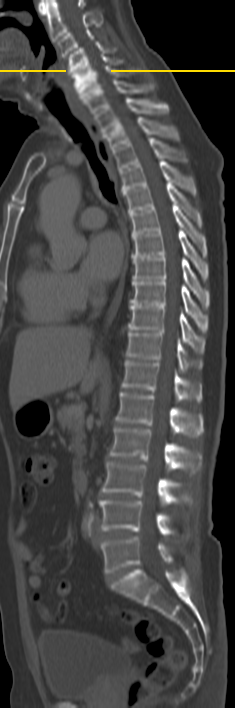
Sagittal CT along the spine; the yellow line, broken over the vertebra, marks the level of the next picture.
The line runs through the body of C5.
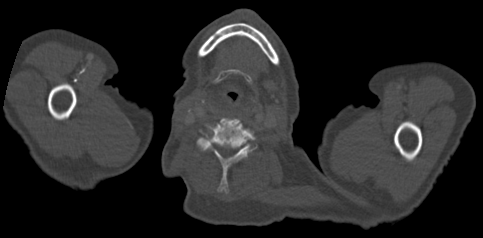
Axial CT, bone window.
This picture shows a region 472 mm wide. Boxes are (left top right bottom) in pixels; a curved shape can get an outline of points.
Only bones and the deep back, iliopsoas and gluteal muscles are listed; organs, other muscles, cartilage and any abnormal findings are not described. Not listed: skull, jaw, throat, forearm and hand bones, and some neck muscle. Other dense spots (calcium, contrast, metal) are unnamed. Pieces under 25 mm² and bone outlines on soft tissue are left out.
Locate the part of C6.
Outline 248,144 257,146 253,152 248,152 247,156 230,164 225,175 228,189 218,191 223,177 223,166 214,149 221,157 230,158.
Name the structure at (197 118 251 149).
C5 vertebra.
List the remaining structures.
Left deep back muscles (part): (232 164 260 192)
Right deep back muscles (part): (197 166 213 185)
Left humerus: (394 121 421 161)
Right humerus: (48 82 76 120)